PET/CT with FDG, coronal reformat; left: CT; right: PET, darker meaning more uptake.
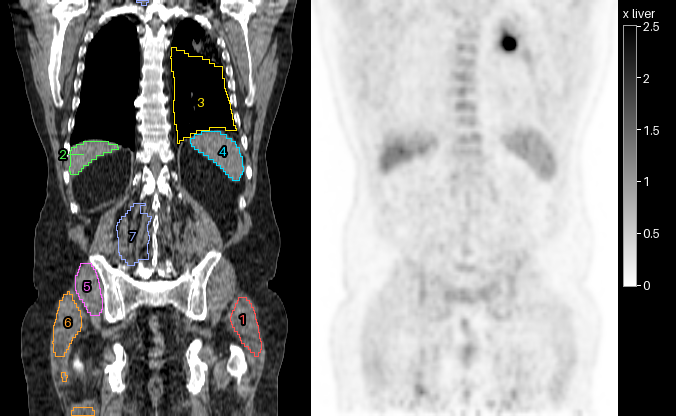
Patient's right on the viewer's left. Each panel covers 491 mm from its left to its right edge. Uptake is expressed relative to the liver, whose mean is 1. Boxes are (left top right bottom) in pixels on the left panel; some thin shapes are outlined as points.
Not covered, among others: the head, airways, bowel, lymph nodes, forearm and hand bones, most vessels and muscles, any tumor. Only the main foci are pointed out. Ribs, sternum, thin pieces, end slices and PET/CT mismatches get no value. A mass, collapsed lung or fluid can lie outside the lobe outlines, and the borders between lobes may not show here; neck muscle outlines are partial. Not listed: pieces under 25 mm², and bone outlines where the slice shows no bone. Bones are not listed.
The plane lies in the back part of the trunk.
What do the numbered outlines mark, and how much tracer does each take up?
1: left gluteus maximus, about 0.3 x liver
2: liver, here 1.1 times the whole liver's mean
3: lower lobe of the left lung, about 0.3 x liver
4: spleen, about 0.8 x liver
5: right gluteus medius, about 0.4 x liver
6: right gluteus maximus, about 0.4 x liver
7: right paraspinal muscles, about 0.3 x liver
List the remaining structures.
Lower lobe of the right lung: (70 63 139 149); about 0.3 x liver
Upper lobe of the left lung: outline 184,19 197,22 202,30 199,30 197,24 188,24 183,34 184,49 177,49 176,46 171,46 174,40 174,31 177,30 178,25 and (197 34 220 65)
Upper lobe of the right lung: (84 16 138 74); about 0.3 x liver
Left paraspinal muscles: (159 200 197 262) and (164 0 174 5); about 0.3 x liver
Left gluteus medius: (208 263 236 321); about 0.3 x liver
A focus of increased uptake lies in the left lung field, in or next to the upper lobe of the left lung, at (189 31 206 52); peak above the display maximum of 2.5 x liver.